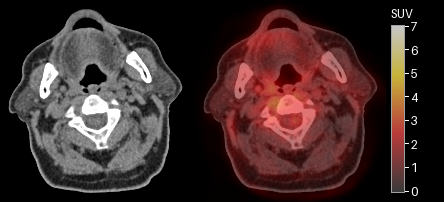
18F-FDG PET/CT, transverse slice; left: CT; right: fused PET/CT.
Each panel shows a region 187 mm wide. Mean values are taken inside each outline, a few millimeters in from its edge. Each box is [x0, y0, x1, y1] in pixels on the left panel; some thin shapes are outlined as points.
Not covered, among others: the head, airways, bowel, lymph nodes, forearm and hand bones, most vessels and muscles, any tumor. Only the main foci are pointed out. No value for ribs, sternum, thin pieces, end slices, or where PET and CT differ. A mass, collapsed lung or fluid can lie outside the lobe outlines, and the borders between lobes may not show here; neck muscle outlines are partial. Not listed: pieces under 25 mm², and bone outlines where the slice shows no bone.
Level of the upper cervical spine.
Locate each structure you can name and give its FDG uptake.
Structures:
Cervical vertebra: [66, 95, 119, 147] and [111, 99, 118, 104]; SUVmean 2.3